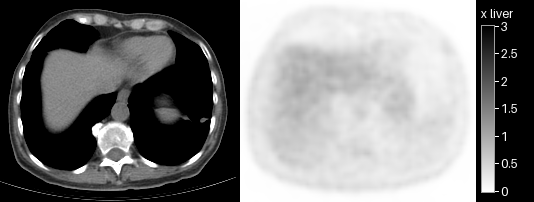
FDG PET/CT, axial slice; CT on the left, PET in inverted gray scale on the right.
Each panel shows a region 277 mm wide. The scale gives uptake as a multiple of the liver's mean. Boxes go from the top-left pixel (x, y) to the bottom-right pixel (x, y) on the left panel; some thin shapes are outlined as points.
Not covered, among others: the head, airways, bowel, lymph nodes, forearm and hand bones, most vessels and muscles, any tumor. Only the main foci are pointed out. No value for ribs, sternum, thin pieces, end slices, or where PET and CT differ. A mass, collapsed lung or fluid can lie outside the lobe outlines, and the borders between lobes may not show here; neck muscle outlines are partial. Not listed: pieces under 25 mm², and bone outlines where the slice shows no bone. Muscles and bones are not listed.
Level of the lung bases and upper abdomen.
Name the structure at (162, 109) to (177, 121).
Spleen.
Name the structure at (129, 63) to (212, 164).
Lower lobe of the left lung, about 0.3 x liver.
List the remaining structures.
Liver: (41, 51) to (126, 127); here 0.9 times the whole liver's mean
Upper lobe of the left lung: (170, 32) to (207, 64)
Lower lobe of the right lung: outline (36, 54) (43, 55) (38, 73) (39, 121) (49, 136) (57, 137) (65, 133) (91, 102) (115, 92) (115, 100) (108, 113) (90, 127) (96, 145) (89, 158) (79, 167) (52, 167) (41, 162) (27, 145) (21, 118) (21, 97) (26, 66) (32, 55); about 0.5 x liver
Heart muscle: (143, 36) to (175, 71)
IVC: (93, 81) to (116, 92)
Middle lobe of the right lung: (34, 20) to (96, 54); about 0.2 x liver
Aorta: (111, 102) to (129, 119); about 0.5 x liver
Right ventricle: (115, 36) to (154, 63); about 0.5 x liver
Left ventricle: (154, 41) to (169, 59)